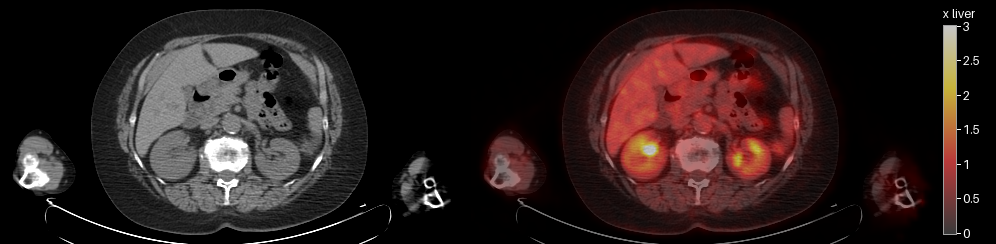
[18F]FDG PET/CT, axial view; CT on the left, PET fused with CT on the right.
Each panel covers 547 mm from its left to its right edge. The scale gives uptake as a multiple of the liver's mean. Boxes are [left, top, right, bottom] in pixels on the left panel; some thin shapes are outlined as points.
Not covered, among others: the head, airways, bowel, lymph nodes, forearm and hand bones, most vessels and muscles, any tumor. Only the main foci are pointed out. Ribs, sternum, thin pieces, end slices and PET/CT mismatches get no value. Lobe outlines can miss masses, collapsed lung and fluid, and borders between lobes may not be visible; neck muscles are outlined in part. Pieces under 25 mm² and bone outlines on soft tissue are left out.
Abdomen.
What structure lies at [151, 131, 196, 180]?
Right kidney, mean uptake 1.4 times the liver's.
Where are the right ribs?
At [130, 118, 134, 124] and [134, 153, 141, 166].
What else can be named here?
Inferior vena cava: [201, 115, 217, 128]
Right deep back muscles: [168, 187, 222, 210]; mean uptake 0.4 times the liver's
Aorta: [222, 114, 240, 132]; mean uptake 0.9 times the liver's
Left rib: [313, 157, 321, 169]
Stomach: [206, 68, 248, 90]; mean uptake 0.9 times the liver's
Left deep back muscles: [231, 185, 282, 211]; mean uptake 0.4 times the liver's
Liver: outline 195,44 237,44 251,47 257,54 220,68 201,84 184,86 184,121 163,131 151,142 146,153 140,155 136,150 135,135 145,97 171,62 172,53; mean uptake on this slice 1.0 times the whole liver's mean
Vertebrae (parts of two levels): [208, 138, 239, 158] and [213, 159, 242, 171] and [217, 180, 236, 204]
Spleen: [308, 108, 321, 145]; mean uptake 0.8 times the liver's
Gallbladder: [184, 86, 191, 98]
Right psoas: [200, 159, 208, 175]
Pancreas: [203, 86, 240, 114]; mean uptake 0.8 times the liver's
Left psoas: [246, 163, 249, 172]
Left kidney: [254, 138, 299, 180]; mean uptake 1.4 times the liver's
On PET there is increased uptake at [265, 155, 268, 164] and [282, 145, 288, 152], in or next to the left kidney (highest among them: peak uptake 2.4 times the liver's mean). On PET there is increased uptake at [169, 141, 186, 156], in or next to the right kidney (peak over 3 x liver, where the scale ends).